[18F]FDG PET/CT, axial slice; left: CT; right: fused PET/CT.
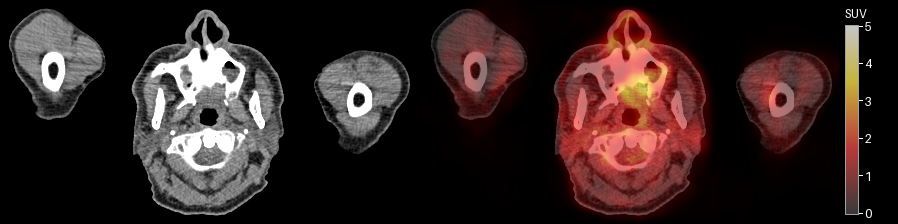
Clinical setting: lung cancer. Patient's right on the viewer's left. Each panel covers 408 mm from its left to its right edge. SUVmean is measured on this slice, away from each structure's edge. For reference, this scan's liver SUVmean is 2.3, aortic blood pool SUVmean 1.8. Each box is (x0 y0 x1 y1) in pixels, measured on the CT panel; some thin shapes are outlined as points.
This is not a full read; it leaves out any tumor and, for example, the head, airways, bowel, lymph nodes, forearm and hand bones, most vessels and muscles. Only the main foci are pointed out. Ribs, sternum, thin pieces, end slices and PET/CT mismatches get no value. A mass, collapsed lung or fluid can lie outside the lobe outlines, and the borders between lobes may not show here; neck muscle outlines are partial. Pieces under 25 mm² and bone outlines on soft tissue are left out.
Level of the upper cervical spine.
Left humerus (347 82 371 117): SUVmean about 0.9. Right humerus (42 51 64 91): SUVmean about 0.8. Cervical vertebrae (parts of two levels) outline 207,129 209,129 210,131 229,131 232,132 234,134 234,142 232,143 231,150 229,151 222,150 221,147 218,145 218,143 216,142 216,135 214,133 202,133 198,137 200,138 200,146 198,147 198,150 196,150 194,153 190,154 189,157 187,157 186,159 187,160 191,160 193,163 197,164 198,166 212,166 213,164 223,163 223,165 219,166 218,168 213,168 212,166 210,166 206,170 196,170 195,168 193,168 192,164 189,163 189,161 185,159 183,154 175,153 174,151 169,153 167,151 167,149 172,145 173,138 180,137 181,135 184,134 195,134 196,132 200,132 201,134 202,132 206,131 and (236 134 243 142) and (204 134 214 146): SUVmean about 1.9.
There is a focus of increased uptake at the level of the upper neck, over 4 cm in front of the spine (peak SUV 3.9 in this picture), at (212 78 227 95).